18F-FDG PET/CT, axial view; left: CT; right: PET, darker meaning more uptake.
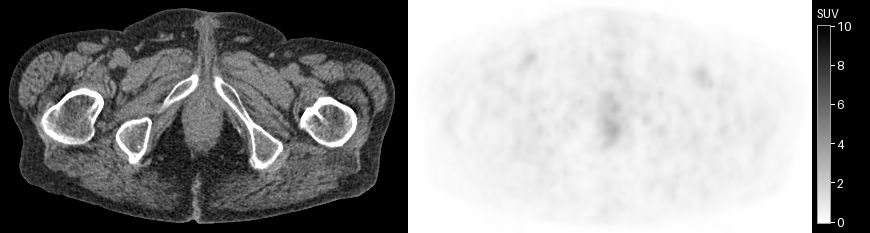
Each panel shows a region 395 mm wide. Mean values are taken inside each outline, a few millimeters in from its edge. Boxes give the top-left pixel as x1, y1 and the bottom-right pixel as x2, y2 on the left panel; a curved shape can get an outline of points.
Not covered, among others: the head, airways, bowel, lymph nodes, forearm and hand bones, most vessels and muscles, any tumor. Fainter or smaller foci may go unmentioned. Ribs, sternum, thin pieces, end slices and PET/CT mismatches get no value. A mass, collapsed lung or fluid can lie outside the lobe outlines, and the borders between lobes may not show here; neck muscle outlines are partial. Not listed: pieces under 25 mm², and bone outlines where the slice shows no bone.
The slice passes through the pelvis.
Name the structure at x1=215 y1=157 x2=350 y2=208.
Left gluteus maximus, mean SUV 0.6.
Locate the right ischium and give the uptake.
At x1=115 y1=117 x2=151 y2=164; mean SUV 0.9.
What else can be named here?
Right femur: x1=41 y1=88 x2=103 y2=144; mean SUV 0.6
Left iliopsoas muscle: x1=302 y1=83 x2=321 y2=100; mean SUV 0.8
Left femur: x1=300 y1=97 x2=357 y2=147; mean SUV 0.8
Right pubis: outline 194,72 198,74 198,84 193,90 160,111 174,86; mean SUV 0.8
Right iliopsoas muscle: x1=85 y1=65 x2=105 y2=85; mean SUV 0.8
Left ischium and pubis: outline 214,75 234,89 254,124 281,142 282,150 267,167 255,168 251,164 251,135 215,90 212,84; mean SUV 0.9
Right gluteus maximus: x1=49 y1=151 x2=174 y2=208; mean SUV 0.6